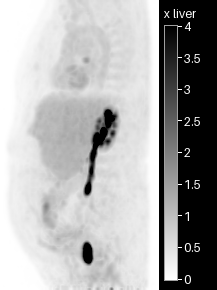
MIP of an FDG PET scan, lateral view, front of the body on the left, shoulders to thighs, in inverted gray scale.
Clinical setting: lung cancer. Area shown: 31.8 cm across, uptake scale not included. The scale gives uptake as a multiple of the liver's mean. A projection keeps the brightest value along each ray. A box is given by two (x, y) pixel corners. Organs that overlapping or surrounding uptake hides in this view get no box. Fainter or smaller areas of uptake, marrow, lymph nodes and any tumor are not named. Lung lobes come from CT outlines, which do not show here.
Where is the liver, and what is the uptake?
At (24, 97)-(113, 185); projected value about 1.1 x the liver's mean.
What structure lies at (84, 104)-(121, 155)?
Kidney region, peak above 4 times the liver's mean, the top of the scale.
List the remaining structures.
Urinary bladder: (70, 239)-(93, 265); peak above 4 times the liver's mean, the top of the scale
There is also increased uptake at (82, 149)-(97, 195) on this projection (peak above 4 times the liver's mean, the top of the scale).